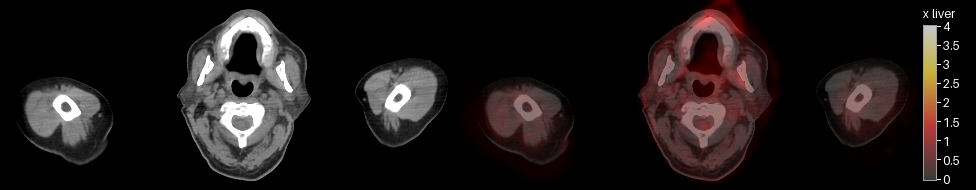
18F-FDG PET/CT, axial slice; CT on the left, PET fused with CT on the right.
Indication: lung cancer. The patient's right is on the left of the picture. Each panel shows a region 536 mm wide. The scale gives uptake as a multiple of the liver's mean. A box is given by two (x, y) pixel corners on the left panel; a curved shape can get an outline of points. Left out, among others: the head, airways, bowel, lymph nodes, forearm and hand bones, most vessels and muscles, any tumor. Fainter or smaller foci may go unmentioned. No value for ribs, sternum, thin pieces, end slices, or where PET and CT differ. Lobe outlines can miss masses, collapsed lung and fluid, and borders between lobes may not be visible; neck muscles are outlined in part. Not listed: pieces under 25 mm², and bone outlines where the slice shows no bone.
Level of the upper cervical spine.
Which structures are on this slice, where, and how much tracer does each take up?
On this slice:
Left humerus: (386, 84)-(410, 110); mean uptake 0.4 times the liver's
Right humerus: (52, 94)-(79, 120); mean uptake 0.3 times the liver's
Cervical vertebra: (221, 102)-(263, 146); mean uptake 0.4 times the liver's
Focal uptake at the level of the upper neck, over 4 cm in front of the spine, near the midline, at (244, 14)-(249, 21): peak uptake 1.5 times the liver's mean.